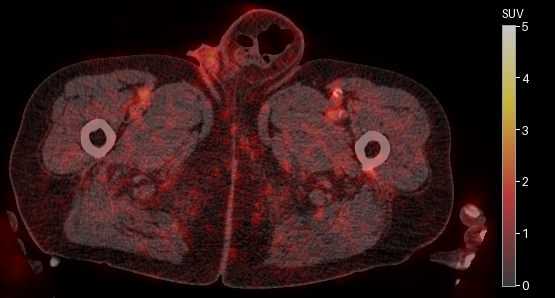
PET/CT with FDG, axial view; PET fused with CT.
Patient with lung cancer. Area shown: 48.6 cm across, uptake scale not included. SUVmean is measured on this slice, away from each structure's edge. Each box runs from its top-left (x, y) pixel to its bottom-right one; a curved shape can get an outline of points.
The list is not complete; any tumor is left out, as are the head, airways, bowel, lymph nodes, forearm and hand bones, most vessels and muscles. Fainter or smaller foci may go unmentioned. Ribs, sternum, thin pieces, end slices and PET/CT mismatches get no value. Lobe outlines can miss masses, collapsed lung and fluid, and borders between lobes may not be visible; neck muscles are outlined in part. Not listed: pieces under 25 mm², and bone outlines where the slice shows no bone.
Level of the upper thighs, below the pelvic bones.
Outlined structures:
- Left gluteus maximus: (278, 191) to (382, 263); SUVmean 0.5
- Right gluteus maximus: (75, 183) to (179, 255); SUVmean 0.5
- Left femur: (355, 131) to (389, 170); SUVmean 0.6
- Right femur: (81, 118) to (115, 157); SUVmean 0.5